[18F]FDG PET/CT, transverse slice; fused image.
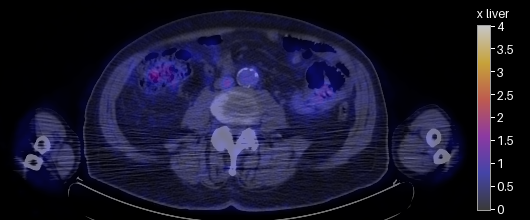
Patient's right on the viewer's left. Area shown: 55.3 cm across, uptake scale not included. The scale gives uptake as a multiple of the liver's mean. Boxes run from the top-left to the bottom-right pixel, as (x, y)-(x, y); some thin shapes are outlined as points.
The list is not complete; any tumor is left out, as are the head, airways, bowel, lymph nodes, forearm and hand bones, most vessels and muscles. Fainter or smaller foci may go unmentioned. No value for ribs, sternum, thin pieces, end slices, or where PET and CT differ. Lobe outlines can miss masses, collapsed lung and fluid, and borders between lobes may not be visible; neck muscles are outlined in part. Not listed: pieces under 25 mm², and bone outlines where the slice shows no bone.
The slice passes through the abdomen.
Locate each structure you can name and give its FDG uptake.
Anatomy and uptake:
- Aorta: (236, 68)-(257, 85); mean uptake 0.8 times the liver's
- Inferior vena cava: (215, 77)-(233, 86)
- Left deep back muscles: (240, 145)-(292, 187); mean uptake 0.3 times the liver's
- Right deep back muscles: (174, 144)-(227, 186); mean uptake 0.3 times the liver's
- Left psoas: (260, 93)-(283, 129); mean uptake 0.3 times the liver's
- Right psoas: (184, 92)-(211, 128); mean uptake 0.4 times the liver's
- Vertebrae (parts of two levels): (211, 127)-(227, 146) and (243, 129)-(258, 148) and outline (227, 132) (234, 145) (243, 134) (250, 142) (248, 147) (237, 153) (232, 175) (229, 173) (231, 157) (228, 150) (217, 148) (218, 140); mean uptake 0.4 times the liver's